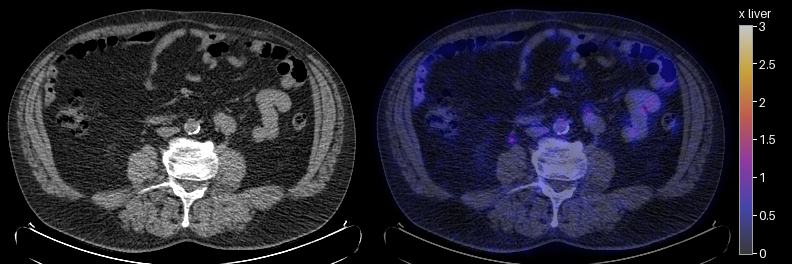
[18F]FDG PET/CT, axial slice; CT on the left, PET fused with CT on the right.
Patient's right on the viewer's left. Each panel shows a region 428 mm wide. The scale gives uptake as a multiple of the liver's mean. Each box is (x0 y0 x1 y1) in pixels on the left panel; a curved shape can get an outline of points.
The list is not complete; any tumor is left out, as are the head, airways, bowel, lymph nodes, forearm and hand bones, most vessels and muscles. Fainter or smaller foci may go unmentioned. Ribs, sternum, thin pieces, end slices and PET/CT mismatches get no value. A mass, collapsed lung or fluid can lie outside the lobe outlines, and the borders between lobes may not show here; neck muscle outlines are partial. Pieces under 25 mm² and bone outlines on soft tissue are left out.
Abdomen.
On this slice:
- Aorta: (183 119 199 133)
- Inferior vena cava: (156 126 178 136)
- Left deep back muscles: (192 197 248 234); mean uptake 0.2 times the liver's
- Right deep back muscles: (122 195 181 235); mean uptake 0.2 times the liver's
- Left psoas: (219 147 243 185); mean uptake 0.2 times the liver's
- Right psoas: (127 147 157 183); mean uptake 0.2 times the liver's
- Vertebra: (164 139 216 180) and outline 170,181 186,193 202,190 202,195 195,198 188,207 186,226 182,225 185,215 184,203 170,185 141,192; mean uptake 0.4 times the liver's